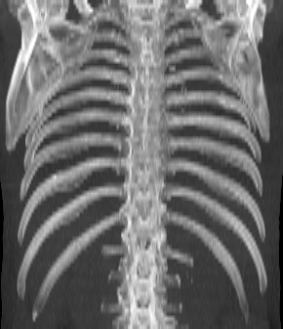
Thick-slab coronal CT projection of the posterior ribs.
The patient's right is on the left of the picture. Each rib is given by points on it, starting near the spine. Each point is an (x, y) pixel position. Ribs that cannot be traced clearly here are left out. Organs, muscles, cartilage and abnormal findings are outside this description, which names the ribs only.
Right rib 1: (112, 8) (94, 13)
Left rib 1: (171, 7) (192, 7)
Right rib 2: (116, 20) (95, 23)
Left rib 2: (174, 19)
Right rib 3: (117, 39) (97, 38)
Left rib 3: (175, 38) (195, 34)
Right rib 4: (117, 56) (96, 53)
Left rib 4: (175, 55) (196, 51)
Right rib 5: (117, 76) (96, 72) (75, 78)
Left rib 5: (175, 76) (196, 72) (217, 76)
Right rib 6: (116, 97) (95, 93) (74, 97)
Left rib 6: (174, 99) (195, 97) (216, 98)
Right rib 7: (116, 116) (95, 114) (74, 120)
Left rib 7: (174, 120) (195, 118) (215, 124)
Right rib 8: (115, 139) (94, 139) (73, 145)
Left rib 8: (173, 143) (194, 143) (214, 151)
Right rib 9: (114, 164) (93, 165) (72, 178)
Left rib 9: (172, 164) (193, 168) (214, 179)
Right rib 10: (114, 189) (93, 194) (72, 209)
Left rib 10: (172, 189) (193, 197) (214, 209)
Right rib 11: (114, 218) (94, 232) (73, 250)
Left rib 11: (173, 216) (194, 227) (214, 243)
Right rib 12: (114, 249)
Left rib 12: (173, 253) (191, 262)